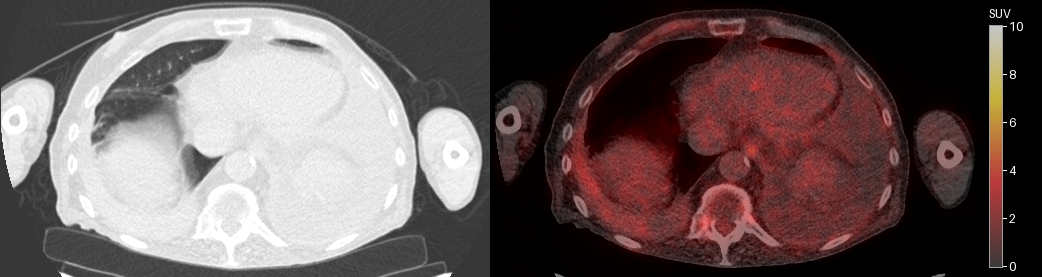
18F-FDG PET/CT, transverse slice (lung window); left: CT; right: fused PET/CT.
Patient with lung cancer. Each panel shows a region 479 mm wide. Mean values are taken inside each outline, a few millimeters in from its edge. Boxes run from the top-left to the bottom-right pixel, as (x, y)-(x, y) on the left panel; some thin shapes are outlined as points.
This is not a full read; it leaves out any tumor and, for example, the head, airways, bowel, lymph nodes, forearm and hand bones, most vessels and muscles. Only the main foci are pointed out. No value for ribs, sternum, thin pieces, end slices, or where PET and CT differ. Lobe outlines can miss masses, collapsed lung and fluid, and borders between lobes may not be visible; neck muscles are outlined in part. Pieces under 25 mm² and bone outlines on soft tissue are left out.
Level of the lung bases and upper abdomen.
| Structure | Location | Uptake |
|---|---|---|
| liver | (110, 142)-(170, 198) | SUVmean 2.2 |
| right lower lobe | (91, 92)-(181, 143) and (181, 145)-(220, 187) | SUVmean 0.5 |
| right middle lobe | (104, 38)-(228, 96) | SUVmean 0.3 |
| left upper lobe | (275, 38)-(320, 50) | - |
| spleen | (298, 157)-(350, 198) | SUVmean 2.1 |
| myocardium | (260, 65)-(344, 134) | SUVmean 2.0 |
| right atrium | (191, 75)-(239, 124) | SUVmean 1.7 |
| left ventricle | (294, 74)-(337, 108) | SUVmean 1.8 |
| right ventricle | (220, 52)-(314, 113) | SUVmean 1.8 |
| aorta | (224, 151)-(254, 181) | SUVmean 1.6 |
| inferior vena cava | (194, 122)-(233, 154) | SUVmean 1.8 |
| left deep back muscles | (237, 242)-(283, 265) | SUVmean 0.8 |
| right deep back muscles | (181, 242)-(223, 261) | SUVmean 0.8 |
| left humerus | (443, 141)-(467, 167) | SUVmean 1.0 |
| right humerus | (2, 106)-(26, 133) | SUVmean 0.6 |
| sternum | (214, 19)-(251, 34) | - |
| vertebra | (201, 185)-(256, 264) | SUVmean 2.0 |
| right ribs | (121, 52)-(140, 68) and (84, 88)-(97, 107) and (69, 125)-(77, 141) and (67, 155)-(76, 173) and (80, 197)-(94, 216) and (194, 221)-(206, 237) and (123, 235)-(146, 247) | - |
| left ribs | (361, 68)-(377, 88) and (389, 109)-(396, 125) and (397, 148)-(404, 165) and (385, 186)-(396, 208) and (255, 220)-(283, 245) and (326, 235)-(354, 250) | - |